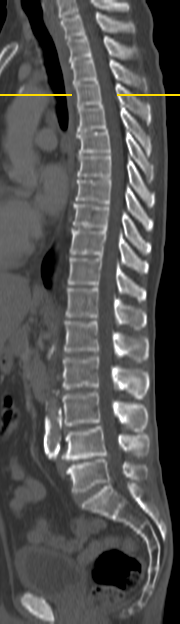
Sagittal CT along the spine; the yellow line, broken over the vertebra, marks the level of the next picture.
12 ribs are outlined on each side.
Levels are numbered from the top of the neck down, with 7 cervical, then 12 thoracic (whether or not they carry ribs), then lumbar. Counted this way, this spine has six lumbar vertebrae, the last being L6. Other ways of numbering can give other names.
The slice is at T5.
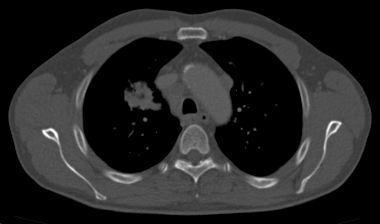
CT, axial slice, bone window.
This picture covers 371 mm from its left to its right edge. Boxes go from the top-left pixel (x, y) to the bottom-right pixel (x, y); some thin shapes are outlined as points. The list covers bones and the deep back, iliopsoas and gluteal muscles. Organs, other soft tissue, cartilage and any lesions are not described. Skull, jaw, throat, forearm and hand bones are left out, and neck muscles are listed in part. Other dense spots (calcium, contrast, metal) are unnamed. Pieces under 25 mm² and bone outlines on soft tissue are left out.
On this slice:
T5: (180, 124) to (208, 154) and (174, 160) to (225, 182)
Left rib 3: (297, 79) to (309, 115)
Left rib 4: (296, 139) to (309, 164)
Left rib 5: (247, 176) to (276, 187) and (226, 164) to (231, 170)
Right rib 3: (76, 75) to (90, 107)
Right rib 4: (74, 125) to (87, 155)
Right rib 5: (105, 172) to (141, 183)
Sternum: (177, 27) to (206, 39)
Left scapula: outline (332, 120) (337, 120) (341, 124) (328, 138) (325, 154) (319, 166) (306, 181) (302, 190) (298, 192) (302, 180) (316, 167) (322, 156) (325, 130)
Right scapula: outline (46, 128) (53, 128) (57, 132) (66, 161) (102, 194) (104, 199) (97, 198) (92, 188) (66, 165) (57, 144) (42, 133) (42, 130)
Left paraspinal muscles: (200, 172) to (232, 195)
Right paraspinal muscles: (156, 173) to (192, 195)